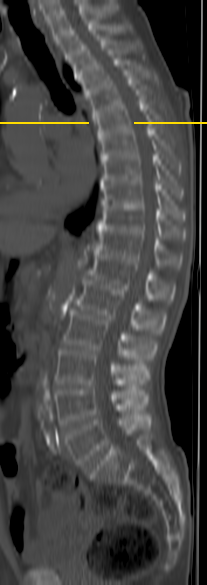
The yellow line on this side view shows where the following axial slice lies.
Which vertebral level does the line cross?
The slice is at T6.
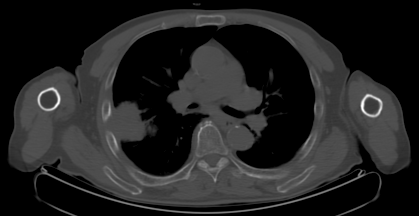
CT, axial slice, bone window.
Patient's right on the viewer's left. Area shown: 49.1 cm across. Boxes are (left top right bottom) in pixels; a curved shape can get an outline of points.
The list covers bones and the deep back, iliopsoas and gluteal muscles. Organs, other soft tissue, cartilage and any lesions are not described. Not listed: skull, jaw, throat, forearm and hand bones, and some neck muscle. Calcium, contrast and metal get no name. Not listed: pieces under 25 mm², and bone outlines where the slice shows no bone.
T6 vertebra: (196 124 225 156) and (199 162 227 181). Part of T7: (218 158 227 165) and (232 170 240 176) and (199 161 207 166). Left 3rd rib: (262 23 295 45). Left 4th rib at (310 72 319 87). The left 5th rib is at (315 103 322 117). The left 6th rib is at (301 135 315 154). The left 7th rib is at outline 229,151 237,160 258,170 279,170 287,167 290,170 285,175 275,178 252,176 241,171 229,159. Right 3rd rib: (132 24 162 42). Right 4th rib at (105 66 115 88). Right 5th rib: (102 103 109 120). Right 6th rib: (105 129 118 157). Right 7th rib at outline 195,155 197,160 191,170 178,180 160,185 145,185 132,176 137,176 135,171 154,177 170,176 188,164. Sternum: (196 15 224 25). Left humerus at (360 93 385 117). The right humerus is at (37 86 60 111). Left scapula at outline 311,165 315,167 304,180 285,191 278,190 279,185 299,175. Right scapula at outline 104,166 108,167 120,179 137,186 140,192 133,193 115,183 104,171. Left deep back muscles at (219 171 246 188). The right deep back muscles are at (181 173 211 191).